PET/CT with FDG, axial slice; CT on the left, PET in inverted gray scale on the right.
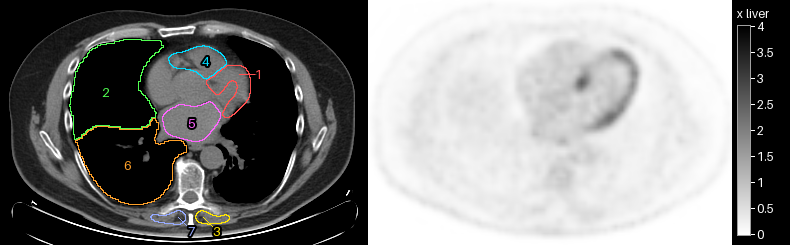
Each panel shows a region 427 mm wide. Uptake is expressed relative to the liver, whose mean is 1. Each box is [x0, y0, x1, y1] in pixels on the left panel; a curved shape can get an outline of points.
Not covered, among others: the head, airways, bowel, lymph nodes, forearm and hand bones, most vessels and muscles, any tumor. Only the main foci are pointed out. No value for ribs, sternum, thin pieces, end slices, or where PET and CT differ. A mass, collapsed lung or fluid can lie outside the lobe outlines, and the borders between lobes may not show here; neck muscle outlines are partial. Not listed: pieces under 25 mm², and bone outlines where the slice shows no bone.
The slice passes through the chest.
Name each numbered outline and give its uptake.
1: myocardium, mean uptake 1.9 times the liver's
2: right middle lobe, mean uptake 0.3 times the liver's
3: left deep back muscles, mean uptake 0.3 times the liver's
4: right ventricle, mean uptake 0.7 times the liver's
5: left atrium, mean uptake 0.7 times the liver's
6: right lower lobe, mean uptake 0.3 times the liver's
7: right deep back muscles, mean uptake 0.3 times the liver's
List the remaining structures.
Left lower lobe: [214, 134, 288, 203]; mean uptake 0.3 times the liver's
Left upper lobe: [230, 38, 296, 158]; mean uptake 0.2 times the liver's
Right atrium: [145, 61, 175, 106]; mean uptake 0.6 times the liver's
Left ventricle: [201, 81, 236, 112]
Aorta: [200, 145, 223, 169] and [176, 79, 197, 98]; mean uptake 0.7 times the liver's
Left scapula: [313, 128, 325, 147]
Right scapula: [40, 131, 60, 157]
Sternum: [159, 25, 195, 36]
Vertebrae (parts of two levels): outline 186,163 195,163 203,171 201,198 217,207 217,213 203,207 176,207 165,213 160,212 162,207 178,199 178,171 and [188, 214, 192, 226]; mean uptake 0.8 times the liver's
Right ribs: [86, 37, 104, 49] and [68, 59, 77, 73] and [64, 83, 70, 99] and [65, 111, 71, 131] and [75, 152, 101, 196]
Left ribs: [258, 40, 272, 47] and [285, 58, 294, 71] and [295, 87, 302, 101] and [296, 116, 303, 133] and [270, 153, 295, 199]